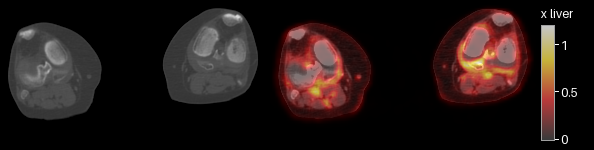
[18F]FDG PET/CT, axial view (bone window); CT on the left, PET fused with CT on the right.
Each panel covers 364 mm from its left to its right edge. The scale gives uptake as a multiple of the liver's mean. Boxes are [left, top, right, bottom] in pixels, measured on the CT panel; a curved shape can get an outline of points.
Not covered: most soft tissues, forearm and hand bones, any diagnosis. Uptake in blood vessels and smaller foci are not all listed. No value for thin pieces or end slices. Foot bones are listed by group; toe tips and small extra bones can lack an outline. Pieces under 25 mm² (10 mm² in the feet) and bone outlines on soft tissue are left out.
Level of the knees.
On this slice:
- Left femur: [192, 26, 219, 57] and [225, 36, 245, 64]; mean uptake 0.1 times the liver's
- Right femur: [43, 39, 68, 66]; mean uptake 0.1 times the liver's
- Right fibula: [21, 90, 28, 98]
- Left patella: [221, 13, 242, 25]; mean uptake 0.1 times the liver's
- Right patella: [19, 28, 35, 38]
- Left tibia: [197, 59, 213, 69] and [213, 51, 224, 65]
- Right tibia: [19, 61, 68, 87]; mean uptake 0.1 times the liver's
Focal uptake at the edge of the left tibia, at [192, 59, 212, 67]: peak above 1.2 times the liver's mean, the top of the scale. A blood vessel, other physiologic uptake, inflammation or a lesion can look like this.